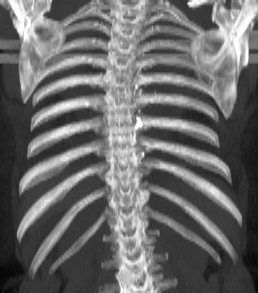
Thick-slab coronal CT projection of the posterior ribs.
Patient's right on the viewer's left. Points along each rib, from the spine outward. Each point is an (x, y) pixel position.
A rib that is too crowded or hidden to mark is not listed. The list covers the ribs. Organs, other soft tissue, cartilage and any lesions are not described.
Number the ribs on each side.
Right 1st rib: (101, 5) (80, 9)
Left 1st rib: (159, 6) (179, 12)
Right 2nd rib: (100, 15)
Left 2nd rib: (158, 16) (178, 23) (198, 30)
Right 3rd rib: (98, 25) (78, 27)
Left 3rd rib: (157, 30) (177, 32)
Right 4th rib: (96, 42) (75, 44)
Left 4th rib: (154, 44) (175, 46)
Right 5th rib: (93, 60) (72, 61) (50, 72)
Left 5th rib: (151, 61) (172, 60) (191, 66)
Right 6th rib: (90, 80) (69, 81) (48, 89)
Left 6th rib: (148, 79) (170, 78) (190, 84)
Right 7th rib: (89, 102) (68, 105) (48, 113)
Left 7th rib: (148, 98) (168, 99) (189, 103)
Right 8th rib: (90, 125) (69, 129) (49, 139)
Left 8th rib: (148, 122) (169, 124) (190, 129)
Right 9th rib: (92, 148) (72, 155) (52, 166)
Left 9th rib: (150, 144) (171, 149) (193, 156)
Right 10th rib: (94, 169) (74, 179) (55, 195)
Left 10th rib: (151, 163) (173, 169) (195, 181)
Right 11th rib: (96, 194) (76, 208) (58, 230)
Left 11th rib: (155, 189) (176, 198) (198, 216)
Right 12th rib: (99, 222) (81, 241) (63, 257)
Left 12th rib: (157, 216) (179, 229) (202, 244)